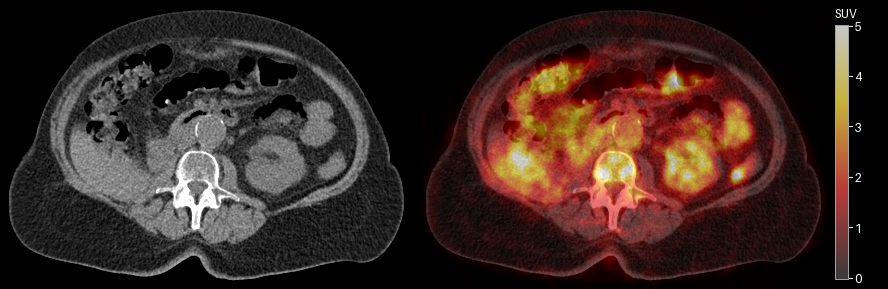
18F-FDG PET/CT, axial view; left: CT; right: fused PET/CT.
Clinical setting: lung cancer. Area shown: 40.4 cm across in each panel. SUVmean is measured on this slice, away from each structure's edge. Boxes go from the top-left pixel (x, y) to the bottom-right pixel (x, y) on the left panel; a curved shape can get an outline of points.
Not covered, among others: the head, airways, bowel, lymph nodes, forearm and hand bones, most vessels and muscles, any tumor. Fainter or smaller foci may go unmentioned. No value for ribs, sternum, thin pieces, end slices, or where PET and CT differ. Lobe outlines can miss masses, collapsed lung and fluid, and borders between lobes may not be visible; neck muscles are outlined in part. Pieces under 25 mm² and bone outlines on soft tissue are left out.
Abdomen.
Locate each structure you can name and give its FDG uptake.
Left kidney, (245, 135) to (303, 192), mean SUV 3.2. The liver is at (70, 127) to (149, 199), mean SUV 2.4 away from the focus. The aorta is at (195, 118) to (224, 146), mean SUV 2.6. IVC at (176, 132) to (194, 149). Left paraspinal muscles, (204, 201) to (258, 242), mean SUV 0.9. Right paraspinal muscles, (135, 198) to (188, 236), mean SUV 1.0. The left psoas muscle is at (221, 158) to (237, 188), mean SUV 1.1. The right psoas muscle is at (152, 153) to (174, 183), mean SUV 1.8. The vertebrae (parts of two levels) are at outline (190, 150) (201, 150) (214, 157) (218, 186) (237, 199) (221, 197) (220, 205) (215, 206) (208, 194) (202, 194) (209, 184) (197, 179) (186, 183) (189, 191) (181, 197) (178, 206) (173, 205) (171, 191) (156, 192) (159, 187) (178, 185) (179, 161) and outline (185, 195) (192, 197) (193, 206) (198, 206) (202, 197) (208, 197) (211, 200) (212, 206) (201, 207) (198, 228) (192, 226) (192, 207) (181, 205), mean SUV 3.8.
On PET there is increased uptake at (250, 154) to (258, 173), (266, 172) to (274, 179) and (271, 145) to (277, 149), in or next to the left kidney (highest among them: peak above the display maximum of SUV 5).
Focal uptake in the liver, at (94, 148) to (114, 173): peak above the display maximum of SUV 5.
There is increased uptake outside the named organs at (252, 75) to (263, 87) (peak above the display maximum of SUV 5). Uptake is also increased at (315, 170) to (324, 180) (peak above the display maximum of SUV 5).